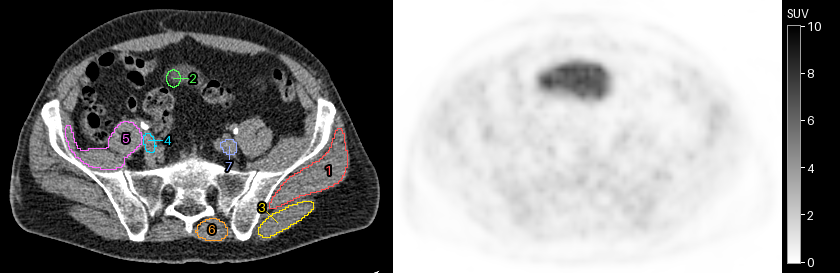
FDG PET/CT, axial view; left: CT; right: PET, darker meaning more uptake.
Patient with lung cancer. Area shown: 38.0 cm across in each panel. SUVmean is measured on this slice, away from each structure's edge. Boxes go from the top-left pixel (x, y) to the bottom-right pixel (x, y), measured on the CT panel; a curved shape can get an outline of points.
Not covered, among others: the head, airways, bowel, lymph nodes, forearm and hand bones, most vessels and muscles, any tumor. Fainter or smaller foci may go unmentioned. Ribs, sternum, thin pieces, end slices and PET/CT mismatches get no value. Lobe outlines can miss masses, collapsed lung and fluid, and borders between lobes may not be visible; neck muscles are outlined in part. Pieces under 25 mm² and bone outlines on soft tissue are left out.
Pelvic level.
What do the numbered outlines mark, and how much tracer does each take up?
1: left gluteus medius, SUVmean 0.8
2: urinary bladder
3: left gluteus maximus, SUVmean 0.8
4: right iliac vein
5: right iliopsoas, SUVmean 1.0
6: left deep back muscles, SUVmean 0.9
7: left iliac vein
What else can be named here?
Left iliac artery: (231, 124) to (237, 134)
Right iliac artery: (140, 122) to (148, 129)
Right deep back muscles: (151, 216) to (182, 240); SUVmean 0.8
Right gluteus maximus: (66, 205) to (121, 238); SUVmean 0.7
Right gluteus medius: outline (34, 142) (42, 145) (66, 172) (104, 193) (113, 211) (103, 211) (43, 188) (29, 166) (29, 148); SUVmean 0.7
Right gluteus minimus: (41, 127) to (45, 137)
Left iliacus: outline (309, 112) (316, 116) (310, 146) (279, 166) (258, 166) (260, 158) (282, 138) (302, 129); SUVmean 0.9
Left psoas: (237, 119) to (270, 155); SUVmean 1.0
Left ilium: outline (319, 98) (327, 99) (334, 107) (327, 141) (316, 154) (295, 166) (279, 181) (262, 207) (250, 237) (240, 240) (231, 228) (235, 204) (251, 188) (254, 173) (278, 172) (311, 146); SUVmean 1.5
Right ilium: outline (52, 99) (59, 99) (60, 124) (68, 149) (83, 164) (98, 172) (121, 170) (128, 191) (144, 207) (147, 215) (147, 231) (142, 240) (129, 237) (105, 189) (52, 147) (48, 125) (41, 115) (45, 104); SUVmean 1.4
Sacrum: (126, 159) to (251, 232); SUVmean 1.4
Increased uptake in or close to the urinary bladder lies at (146, 62) to (214, 98); peak SUV 7.5 in this picture.